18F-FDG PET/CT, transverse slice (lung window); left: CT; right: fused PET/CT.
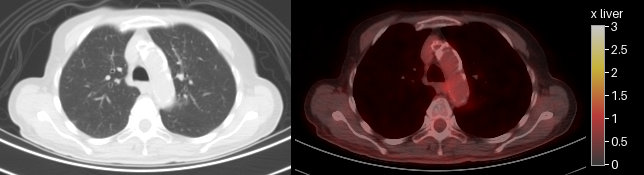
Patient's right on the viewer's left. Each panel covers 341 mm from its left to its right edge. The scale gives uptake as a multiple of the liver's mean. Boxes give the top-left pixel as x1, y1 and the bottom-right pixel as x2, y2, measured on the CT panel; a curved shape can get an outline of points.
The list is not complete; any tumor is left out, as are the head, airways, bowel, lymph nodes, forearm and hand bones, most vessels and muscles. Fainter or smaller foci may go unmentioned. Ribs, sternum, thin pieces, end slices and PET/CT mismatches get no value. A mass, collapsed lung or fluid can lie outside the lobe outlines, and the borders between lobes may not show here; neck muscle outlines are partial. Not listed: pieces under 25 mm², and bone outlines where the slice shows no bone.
Chest.
| Structure | Location | Uptake |
|---|---|---|
| left lower lobe | x1=160 y1=107 x2=215 y2=137 | mean uptake 0.2 times the liver's |
| right lower lobe | x1=74 y1=101 x2=134 y2=138 | mean uptake 0.2 times the liver's |
| left upper lobe | x1=148 y1=24 x2=236 y2=126 | mean uptake 0.2 times the liver's |
| right upper lobe | x1=59 y1=25 x2=140 y2=123 | mean uptake 0.2 times the liver's |
| aorta | x1=144 y1=49 x2=173 y2=103 | mean uptake 0.7 times the liver's |
| left deep back muscles | x1=148 y1=139 x2=170 y2=153 | mean uptake 0.4 times the liver's |
| right deep back muscles | x1=119 y1=138 x2=141 y2=152 | mean uptake 0.4 times the liver's |
| left scapula | outline 248,112 255,112 256,116 246,119 233,133 218,139 211,143 204,151 201,151 201,149 208,143 232,132 | - |
| right scapula | outline 41,111 47,113 54,125 62,133 76,139 90,149 90,152 88,153 77,141 60,134 48,120 40,119 38,113 | - |
| sternum | x1=123 y1=16 x2=165 y2=28 | - |
| vertebrae (parts of two levels) | x1=132 y1=98 x2=155 y2=116 and outline 136,117 140,117 137,128 144,134 152,125 148,117 153,117 155,126 169,135 170,141 167,142 158,136 143,139 132,135 120,142 118,137 134,125 and x1=143 y1=149 x2=146 y2=154 | - |
| right ribs | x1=78 y1=28 x2=90 y2=43 and x1=55 y1=69 x2=60 y2=86 and x1=55 y1=97 x2=60 y2=112 and x1=128 y1=118 x2=131 y2=127 and x1=66 y1=121 x2=76 y2=133 and x1=88 y1=138 x2=110 y2=144 | - |
| left ribs | x1=206 y1=32 x2=216 y2=45 and x1=232 y1=68 x2=239 y2=82 and x1=236 y1=93 x2=240 y2=106 and x1=223 y1=116 x2=232 y2=126 and x1=157 y1=117 x2=161 y2=127 and x1=192 y1=134 x2=213 y2=142 | - |